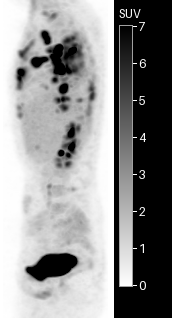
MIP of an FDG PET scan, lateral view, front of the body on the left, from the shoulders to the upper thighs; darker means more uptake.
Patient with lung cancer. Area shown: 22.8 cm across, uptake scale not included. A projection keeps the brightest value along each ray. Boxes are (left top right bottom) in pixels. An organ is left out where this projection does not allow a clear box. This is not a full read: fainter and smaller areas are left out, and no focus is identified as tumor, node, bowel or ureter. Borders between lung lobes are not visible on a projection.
Visible uptake, head to foot:
- Liver: (20 91 89 167); projected value about SUV 2.0
- Urinary bladder: (24 253 79 282); peak above SUV 7, the top of the scale
- Kidney region: (51 113 85 174); peak above SUV 7, the top of the scale
Increased uptake at the level of the chest covers (28 31 87 111) (peak above SUV 7, the top of the scale). A focus of increased uptake lies at the level of the chest, at (14 65 28 90); peak above SUV 7, the top of the scale. A focus of increased uptake lies at the level of the chest, at (17 38 35 62); peak SUV 5.8 in this picture. Focal uptake at the level of the lower chest or upper abdomen, at (86 79 95 101): peak SUV 5.8 in this picture. Focal uptake at the level of the chest, at (47 11 57 20): peak SUV 4.3 in this picture. Focal uptake at the level of the lower neck or upper chest, at (41 10 50 17): peak SUV 3.3 in this picture.